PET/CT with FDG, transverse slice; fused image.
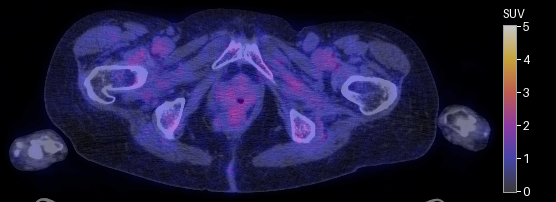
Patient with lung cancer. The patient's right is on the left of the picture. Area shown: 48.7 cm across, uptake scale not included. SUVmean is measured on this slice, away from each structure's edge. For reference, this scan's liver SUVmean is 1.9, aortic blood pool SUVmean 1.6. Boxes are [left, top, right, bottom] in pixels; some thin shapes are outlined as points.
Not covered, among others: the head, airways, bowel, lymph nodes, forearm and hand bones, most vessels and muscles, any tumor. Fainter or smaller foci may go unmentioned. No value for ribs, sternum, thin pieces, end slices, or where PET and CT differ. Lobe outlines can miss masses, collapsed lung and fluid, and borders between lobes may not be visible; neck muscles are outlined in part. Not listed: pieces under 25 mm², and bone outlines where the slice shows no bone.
The slice passes through the pelvis.
The left gluteus maximus is at outline 355,116 365,119 365,124 342,146 319,160 271,167 255,163 258,154 272,148 313,144 340,120, mean SUV 0.8. The right gluteus maximus is at outline 113,108 136,111 166,139 203,151 209,157 208,163 186,163 155,155 133,138, mean SUV 0.7. Left iliopsoas muscle: [337, 64, 353, 78]. Right iliopsoas muscle at [127, 45, 148, 59]. Left ischium, [290, 110, 314, 143], mean SUV 1.4. Left pubis outline 250,40 256,42 263,63 271,71 274,83 244,59 244,44: mean SUV 1.2. Right ischium, [155, 97, 183, 138], mean SUV 1.2. Right pubis, [212, 39, 242, 69], mean SUV 1.3. Left femur [341, 75, 396, 114]: mean SUV 0.7. The right femur is at [84, 64, 148, 104], mean SUV 0.8.